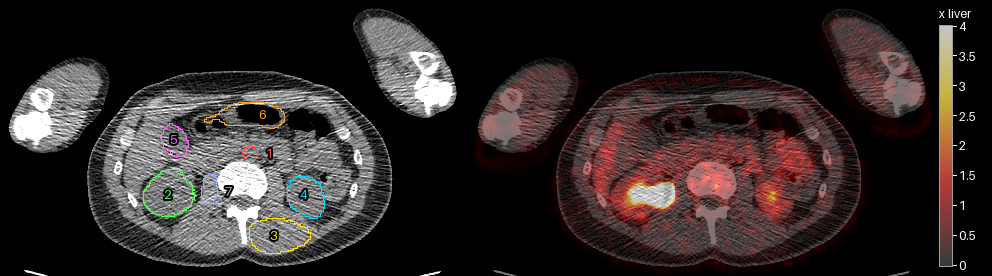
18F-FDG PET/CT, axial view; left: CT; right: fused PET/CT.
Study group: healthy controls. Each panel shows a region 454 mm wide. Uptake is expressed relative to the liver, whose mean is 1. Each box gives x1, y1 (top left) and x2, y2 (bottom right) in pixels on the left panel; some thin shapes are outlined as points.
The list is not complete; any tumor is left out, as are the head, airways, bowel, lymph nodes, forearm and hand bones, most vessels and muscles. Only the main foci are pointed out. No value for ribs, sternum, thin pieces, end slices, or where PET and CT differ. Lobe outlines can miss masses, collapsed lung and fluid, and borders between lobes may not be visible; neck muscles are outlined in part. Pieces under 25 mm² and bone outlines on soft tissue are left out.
Abdomen.
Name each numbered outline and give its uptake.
1: aorta
2: right kidney, above the display maximum of 4 x liver
3: left paraspinal muscles, about 0.2 x liver
4: left kidney, about 1.2 x liver
5: gallbladder, about 0.2 x liver
6: stomach with its contents, about 0.2 x liver
7: right psoas muscle, about 0.6 x liver
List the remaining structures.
Liver: x1=123 y1=103 x2=191 y2=194; mean uptake on this slice 0.7 times the whole liver's mean
Pancreas: x1=199 y1=139 x2=226 y2=153
IVC: x1=216 y1=152 x2=228 y2=159
Right paraspinal muscles: x1=174 y1=215 x2=239 y2=251; about 0.2 x liver
Left psoas muscle: x1=268 y1=169 x2=282 y2=206; about 0.3 x liver
Left humerus: x1=415 y1=76 x2=440 y2=113; about 0.2 x liver
Right humerus: x1=25 y1=101 x2=51 y2=144; about 0.2 x liver
Vertebra: x1=217 y1=161 x2=267 y2=197 and outline 229,207 236,207 240,211 257,207 256,217 249,216 245,220 245,243 241,242 237,218 228,216; about 1.0 x liver
Right ribs: x1=114 y1=161 x2=122 y2=173 and x1=128 y1=194 x2=136 y2=205
Left ribs: x1=354 y1=150 x2=361 y2=162 and x1=351 y1=184 x2=356 y2=196
On PET there is increased uptake at x1=299 y1=191 x2=307 y2=201, in or next to the left kidney (up to 2.7 x liver). On PET there is increased uptake at x1=157 y1=182 x2=205 y2=208, in or next to the right kidney (peak above the display maximum of 4 x liver).